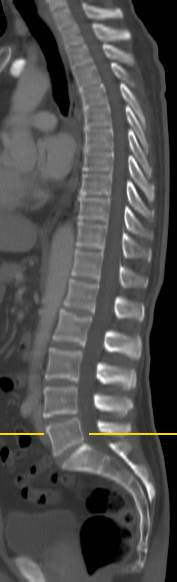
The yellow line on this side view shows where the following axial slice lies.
Level: L5.
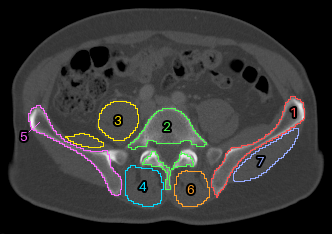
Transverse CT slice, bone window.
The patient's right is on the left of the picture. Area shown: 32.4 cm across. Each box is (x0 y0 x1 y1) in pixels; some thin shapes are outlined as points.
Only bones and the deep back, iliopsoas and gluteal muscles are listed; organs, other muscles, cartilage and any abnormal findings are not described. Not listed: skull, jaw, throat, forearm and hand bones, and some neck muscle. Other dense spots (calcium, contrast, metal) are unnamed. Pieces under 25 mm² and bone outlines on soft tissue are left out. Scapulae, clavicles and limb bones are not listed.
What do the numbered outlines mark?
1: left hip bone
2: L5 vertebra
3: right psoas and iliacus
4: right deep back muscles
5: right hip bone
6: left deep back muscles
7: left gluteus medius
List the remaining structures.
Sacrum: (108 148 127 164) and (207 147 221 164)
Right gluteus medius: outline 39,136 92,165 100,174 100,183 91,183 67,172 39,144
Left psoas: (196 101 235 138)
Left iliacus: outline 279,108 280,115 267,132 244,143 228,144 228,139 241,131 269,121